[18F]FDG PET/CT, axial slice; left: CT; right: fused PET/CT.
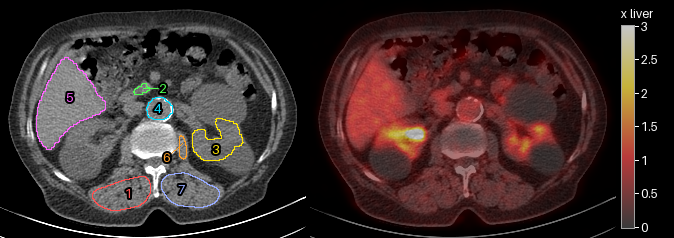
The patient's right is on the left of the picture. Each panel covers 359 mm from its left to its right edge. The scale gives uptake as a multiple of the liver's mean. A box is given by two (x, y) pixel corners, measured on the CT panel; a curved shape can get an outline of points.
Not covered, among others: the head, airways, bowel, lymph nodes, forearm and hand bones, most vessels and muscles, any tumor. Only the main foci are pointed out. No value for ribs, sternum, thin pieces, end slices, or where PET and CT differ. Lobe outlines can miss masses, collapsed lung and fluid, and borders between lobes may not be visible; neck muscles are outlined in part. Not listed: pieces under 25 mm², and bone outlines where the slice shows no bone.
Abdominal level.
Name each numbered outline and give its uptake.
1: right deep back muscles, mean uptake 0.4 times the liver's
2: pancreas
3: left kidney, mean uptake 1.0 times the liver's
4: aorta, mean uptake 0.8 times the liver's
5: liver, mean uptake on this slice 1.0 times the whole liver's mean
6: left psoas
7: left deep back muscles, mean uptake 0.4 times the liver's
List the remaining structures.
Right kidney: (60, 119)-(114, 172); mean uptake 0.8 times the liver's
Inferior vena cava: (123, 101)-(142, 115); mean uptake 0.8 times the liver's
Right psoas: (120, 139)-(131, 164)
Vertebrae (parts of two levels): (146, 122)-(168, 130) and (133, 150)-(165, 158) and outline (159, 166) (162, 166) (164, 171) (158, 175) (156, 183) (158, 195) (155, 196) (153, 192) (153, 176) (147, 172) (146, 169) (148, 167) (156, 169)
Right ribs: (27, 121)-(32, 137) and (55, 171)-(67, 180)
Left rib: (259, 151)-(268, 161)
Increased uptake in or close to the right kidney lies at (79, 128)-(114, 140); peak over 3 x liver, where the scale ends.